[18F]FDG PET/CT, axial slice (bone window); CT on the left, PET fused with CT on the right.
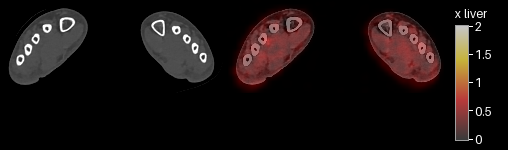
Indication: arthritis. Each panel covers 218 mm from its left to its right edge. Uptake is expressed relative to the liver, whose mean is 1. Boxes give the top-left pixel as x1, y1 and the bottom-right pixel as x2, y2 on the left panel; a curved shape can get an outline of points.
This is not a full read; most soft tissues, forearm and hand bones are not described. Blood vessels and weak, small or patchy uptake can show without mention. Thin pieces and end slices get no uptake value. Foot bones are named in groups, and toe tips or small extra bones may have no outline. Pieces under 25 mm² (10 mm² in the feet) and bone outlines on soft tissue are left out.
Ankle or foot level.
The left metatarsal bones are at outline 174,25 179,26 181,31 190,35 191,39 199,45 200,50 207,54 207,61 201,62 200,57 192,51 190,45 183,41 181,35 175,34 171,30 and x1=151 y1=20 x2=165 y2=36. Right metatarsal bones at outline 45,23 50,23 51,30 41,34 39,41 25,57 24,62 17,65 17,55 23,50 23,46 32,35 42,30 and x1=59 y1=17 x2=76 y2=31.